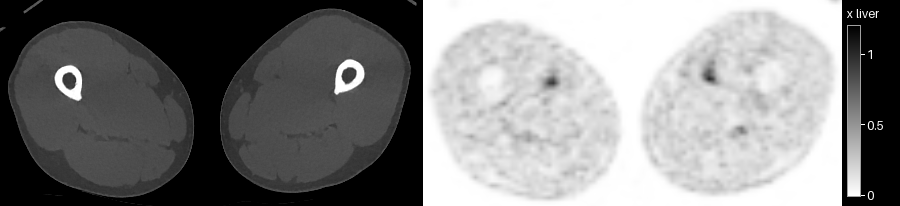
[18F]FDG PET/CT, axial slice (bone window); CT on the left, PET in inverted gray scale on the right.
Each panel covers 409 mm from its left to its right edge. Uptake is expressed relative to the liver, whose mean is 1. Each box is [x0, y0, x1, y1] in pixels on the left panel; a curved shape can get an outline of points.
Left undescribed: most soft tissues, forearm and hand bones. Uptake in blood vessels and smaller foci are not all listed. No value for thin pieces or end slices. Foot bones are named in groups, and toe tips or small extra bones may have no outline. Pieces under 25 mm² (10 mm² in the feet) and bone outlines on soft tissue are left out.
Thigh level.
[{"structure": "left femur", "location": "[335, 56, 365, 94]", "uptake": "mean uptake 0.1 times the liver's"}, {"structure": "right femur", "location": "[54, 62, 82, 100]", "uptake": "mean uptake 0.1 times the liver's"}]